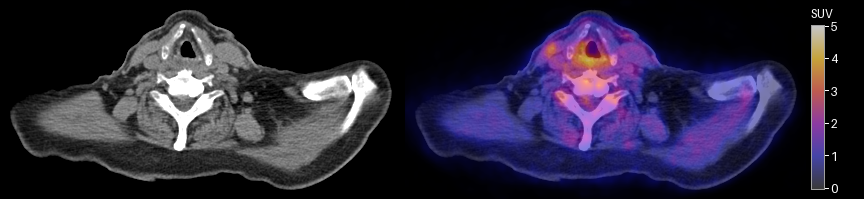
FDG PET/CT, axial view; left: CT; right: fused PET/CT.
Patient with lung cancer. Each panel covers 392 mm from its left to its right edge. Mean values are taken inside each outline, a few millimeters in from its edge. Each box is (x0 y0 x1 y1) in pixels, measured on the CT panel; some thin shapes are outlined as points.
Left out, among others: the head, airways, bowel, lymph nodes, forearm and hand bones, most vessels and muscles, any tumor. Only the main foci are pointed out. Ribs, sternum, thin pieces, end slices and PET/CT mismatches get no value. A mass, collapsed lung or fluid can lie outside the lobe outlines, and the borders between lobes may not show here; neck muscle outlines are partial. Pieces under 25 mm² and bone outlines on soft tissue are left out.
The slice passes through the lower neck.
| Structure | Location | Uptake |
|---|---|---|
| left deep back muscles (part) | (191 118 224 146) | SUVmean 1.3 |
| right deep back muscles (part) | (139 112 172 143) | SUVmean 1.4 |
| left clavicle | (302 76 351 99) | SUVmean 1.1 |
| left scapula | outline 361,68 375,83 376,90 354,123 339,134 355,101 350,80 | - |
| cervical vertebrae (parts of two levels) | (157 70 212 92) and (190 84 202 95) and outline 153,90 167,96 180,112 187,112 206,93 221,90 222,94 212,99 209,108 190,119 184,130 184,146 176,149 179,123 156,102 151,95 | SUVmean 2.5 |
There is a focus of increased uptake in the lower neck, near the midline, in front of the spine (peak SUV 4.3 in this picture), at (169 43 203 67).